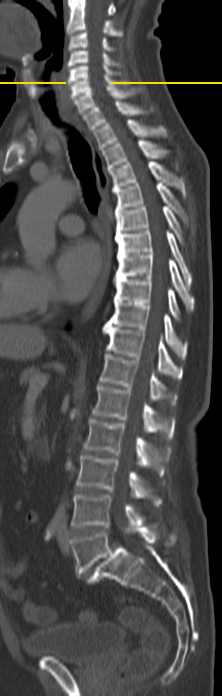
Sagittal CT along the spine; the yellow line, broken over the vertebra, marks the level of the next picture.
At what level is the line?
The line runs through the body of C6.
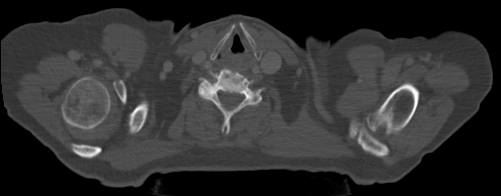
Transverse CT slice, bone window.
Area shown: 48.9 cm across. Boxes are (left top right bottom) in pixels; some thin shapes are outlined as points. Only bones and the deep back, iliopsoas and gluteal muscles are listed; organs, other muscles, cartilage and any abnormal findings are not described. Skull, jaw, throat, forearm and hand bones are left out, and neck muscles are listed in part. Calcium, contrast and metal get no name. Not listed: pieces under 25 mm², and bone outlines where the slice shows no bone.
The C6 vertebra is at outline 211,72 237,80 241,77 253,80 247,86 252,92 262,89 259,102 244,105 231,115 228,133 226,126 221,131 223,112 213,100 204,99 198,93 200,78 211,84 217,82. The left clavicle is at (349 121 359 137). Right clavicle at (128 101 148 132). The left humerus is at (366 82 419 135). Right humerus: (62 77 110 130). Left scapula: (357 121 387 157). Right scapula at (71 144 100 158) and (114 81 126 103). The left paraspinal muscles (part) are at (235 114 260 139). Right paraspinal muscles (part) at (189 112 214 136).